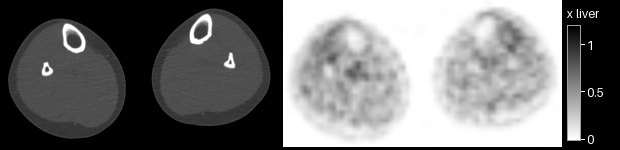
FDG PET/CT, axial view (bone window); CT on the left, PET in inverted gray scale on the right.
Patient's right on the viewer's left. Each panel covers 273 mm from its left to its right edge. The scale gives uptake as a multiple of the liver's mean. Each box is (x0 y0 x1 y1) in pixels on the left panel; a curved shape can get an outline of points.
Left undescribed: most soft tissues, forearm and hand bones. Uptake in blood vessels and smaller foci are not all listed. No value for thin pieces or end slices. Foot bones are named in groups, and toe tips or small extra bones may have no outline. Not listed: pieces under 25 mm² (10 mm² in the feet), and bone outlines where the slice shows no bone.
Lower legs.
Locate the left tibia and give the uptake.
At (189 13 212 45); mean uptake 0.1 times the liver's.
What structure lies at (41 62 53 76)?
Right fibula.
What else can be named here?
Right tibia: (61 23 85 54); mean uptake 0.1 times the liver's
Left fibula: (224 52 235 68)